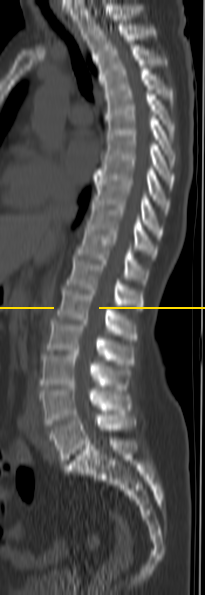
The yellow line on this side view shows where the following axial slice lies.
The slice is at L1.
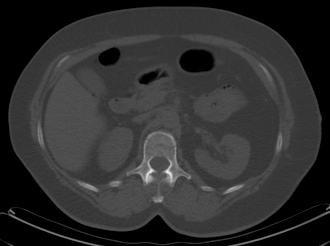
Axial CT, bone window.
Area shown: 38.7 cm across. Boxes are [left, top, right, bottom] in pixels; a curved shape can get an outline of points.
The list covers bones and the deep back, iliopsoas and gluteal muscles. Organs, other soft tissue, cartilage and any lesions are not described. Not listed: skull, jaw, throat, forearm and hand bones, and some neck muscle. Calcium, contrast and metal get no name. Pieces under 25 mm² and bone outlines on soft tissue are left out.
[{"structure": "part of T12", "location": "[153, 194, 162, 202] and [148, 176, 153, 181] and [164, 176, 169, 181]"}, {"structure": "L1 vertebra", "location": "outline 158,131 173,138 177,165 189,178 180,175 171,185 170,176 163,172 170,164 164,156 154,156 149,161 154,171 147,176 145,184 138,173 127,174 142,162 146,138"}, {"structure": "left 10th rib", "location": "[276, 134, 281, 151]"}, {"structure": "left 11th rib", "location": "[223, 184, 243, 193]"}, {"structure": "left 12th rib", "location": "[201, 186, 212, 190]"}, {"structure": "right 10th rib", "location": "[38, 123, 43, 148]"}, {"structure": "right 11th rib", "location": "[78, 181, 98, 191]"}, {"structure": "right 12th rib", "location": "[109, 181, 120, 186]"}, {"structure": "left deep back muscles", "location": "[166, 181, 213, 218]"}, {"structure": "right deep back muscles", "location": "[101, 180, 151, 213]"}]